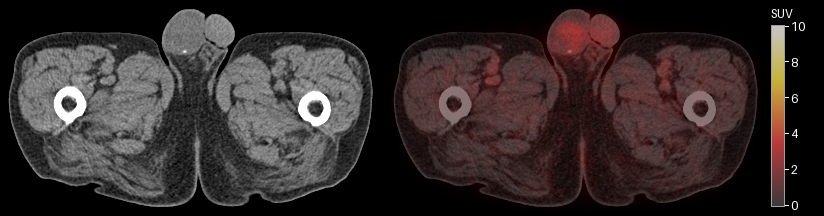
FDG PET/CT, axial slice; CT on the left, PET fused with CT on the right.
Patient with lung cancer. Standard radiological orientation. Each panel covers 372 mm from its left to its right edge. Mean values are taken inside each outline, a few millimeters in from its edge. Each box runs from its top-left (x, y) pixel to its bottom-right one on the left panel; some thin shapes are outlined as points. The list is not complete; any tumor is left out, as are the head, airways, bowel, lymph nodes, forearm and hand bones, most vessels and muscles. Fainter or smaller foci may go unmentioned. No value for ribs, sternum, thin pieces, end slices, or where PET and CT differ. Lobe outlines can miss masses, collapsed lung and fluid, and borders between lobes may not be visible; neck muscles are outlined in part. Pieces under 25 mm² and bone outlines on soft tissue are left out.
Upper thighs.
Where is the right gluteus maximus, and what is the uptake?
At (55, 141) to (157, 189); mean SUV 0.5.
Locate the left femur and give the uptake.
At (298, 91) to (330, 126); mean SUV 0.7.
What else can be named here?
Right femur: (54, 86) to (85, 123); mean SUV 0.7
Left gluteus maximus: (263, 140) to (328, 185); mean SUV 0.6